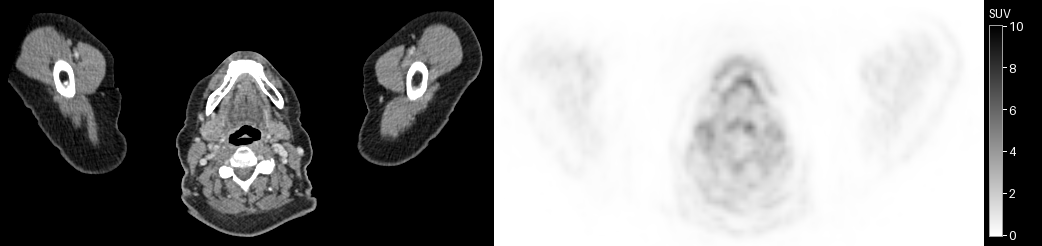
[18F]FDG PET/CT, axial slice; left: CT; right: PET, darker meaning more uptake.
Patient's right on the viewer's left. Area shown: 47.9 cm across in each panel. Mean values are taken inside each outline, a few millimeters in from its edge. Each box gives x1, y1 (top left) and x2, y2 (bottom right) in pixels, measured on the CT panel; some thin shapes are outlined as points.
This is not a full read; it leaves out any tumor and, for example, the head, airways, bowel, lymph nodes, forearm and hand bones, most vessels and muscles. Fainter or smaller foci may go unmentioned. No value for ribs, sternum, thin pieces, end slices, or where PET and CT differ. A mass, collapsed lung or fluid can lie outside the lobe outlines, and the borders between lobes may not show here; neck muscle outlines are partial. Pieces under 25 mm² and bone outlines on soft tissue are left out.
Level of the middle cervical spine.
Left humerus, x1=407 y1=60 x2=427 y2=99, mean SUV 0.9. The right humerus is at x1=53 y1=59 x2=74 y2=96, mean SUV 0.7. Cervical vertebrae (parts of two levels): x1=234 y1=146 x2=253 y2=162 and x1=249 y1=157 x2=256 y2=164 and outline 271,160 273,160 273,167 270,172 258,172 248,185 247,192 239,182 235,181 233,175 225,178 220,175 221,166 225,166 231,169 237,179 245,182 254,175 255,169 261,162 and x1=231 y1=160 x2=237 y2=165.
A focus of increased uptake lies at the level of the middle of the neck, over 4 cm in front of the spine, near the midline, at x1=235 y1=75 x2=262 y2=93; SUV up to 5.6 here. There is a focus of increased uptake at the level of the middle of the neck, near the midline, in front of the spine (SUV up to 5.2 here), at x1=249 y1=122 x2=260 y2=132. Focal uptake at the level of the middle of the neck, right of the midline, in front of the spine, at x1=205 y1=125 x2=219 y2=138: SUV up to 3.9 here. A focus of increased uptake lies at the level of the middle of the neck, near the midline, in front of the spine, at x1=234 y1=120 x2=245 y2=128; SUV up to 3.8 here.